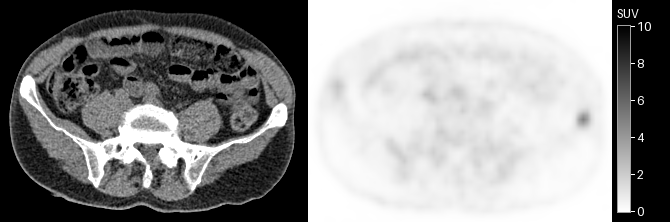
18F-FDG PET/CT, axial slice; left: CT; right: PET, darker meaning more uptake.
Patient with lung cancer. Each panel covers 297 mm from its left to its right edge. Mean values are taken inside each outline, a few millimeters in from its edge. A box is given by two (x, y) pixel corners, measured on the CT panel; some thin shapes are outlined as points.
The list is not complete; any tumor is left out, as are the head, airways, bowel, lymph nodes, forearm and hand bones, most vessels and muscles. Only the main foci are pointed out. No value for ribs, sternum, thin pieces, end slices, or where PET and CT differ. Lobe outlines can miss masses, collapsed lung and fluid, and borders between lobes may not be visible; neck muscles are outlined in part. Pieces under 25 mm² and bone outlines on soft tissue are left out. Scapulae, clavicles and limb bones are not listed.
Pelvic level.
[{"structure": "left iliac artery", "location": "(147, 83)-(160, 95)"}, {"structure": "right iliac artery", "location": "(116, 89)-(127, 100)"}, {"structure": "left iliac vein", "location": "(144, 93)-(160, 103)"}, {"structure": "right iliac vein", "location": "(121, 99)-(132, 109)"}, {"structure": "left deep back muscles", "location": "(155, 169)-(186, 199)", "uptake": "SUVmean 0.8"}, {"structure": "right deep back muscles", "location": "(104, 163)-(141, 195)", "uptake": "SUVmean 0.7"}, {"structure": "right gluteus maximus", "location": "(64, 167)-(83, 179)"}, {"structure": "left gluteus medius", "location": "outline (270, 129) (275, 129) (274, 138) (257, 157) (222, 172) (215, 179) (204, 180) (208, 164) (219, 153) (251, 143)", "uptake": "SUVmean 0.5"}, {"structure": "right gluteus medius", "location": "outline (24, 103) (29, 104) (51, 129) (78, 147) (84, 160) (83, 175) (39, 142) (22, 108)", "uptake": "SUVmean 0.5"}, {"structure": "left psoas", "location": "(181, 101)-(218, 140)", "uptake": "SUVmean 0.6"}, {"structure": "right psoas", "location": "(82, 93)-(120, 132)", "uptake": "SUVmean 0.6"}, {"structure": "right iliacus", "location": "outline (44, 107) (47, 107) (59, 118) (77, 124) (86, 133) (87, 137) (82, 137) (60, 123) (54, 122)"}, {"structure": "left hip bone", "location": "outline (278, 103) (284, 103) (287, 108) (284, 124) (269, 128) (250, 142) (234, 143) (215, 154) (193, 190) (189, 188) (185, 177) (186, 163) (197, 154) (200, 146) (218, 148) (229, 141) (250, 137) (268, 122)", "uptake": "SUVmean 1.9"}, {"structure": "right hip bone", "location": "outline (27, 75) (33, 80) (39, 105) (50, 119) (76, 137) (98, 146) (102, 161) (98, 186) (94, 186) (88, 177) (85, 155) (79, 144) (51, 127) (47, 118) (20, 94) (20, 83)", "uptake": "SUVmean 1.6"}, {"structure": "sacrum", "location": "(97, 125)-(199, 162)", "uptake": "SUVmean 1.4"}, {"structure": "vertebra", "location": "(126, 105)-(176, 127) and (162, 158)-(171, 167) and (143, 168)-(151, 186)"}]